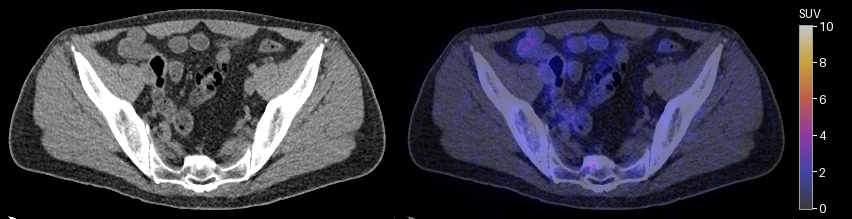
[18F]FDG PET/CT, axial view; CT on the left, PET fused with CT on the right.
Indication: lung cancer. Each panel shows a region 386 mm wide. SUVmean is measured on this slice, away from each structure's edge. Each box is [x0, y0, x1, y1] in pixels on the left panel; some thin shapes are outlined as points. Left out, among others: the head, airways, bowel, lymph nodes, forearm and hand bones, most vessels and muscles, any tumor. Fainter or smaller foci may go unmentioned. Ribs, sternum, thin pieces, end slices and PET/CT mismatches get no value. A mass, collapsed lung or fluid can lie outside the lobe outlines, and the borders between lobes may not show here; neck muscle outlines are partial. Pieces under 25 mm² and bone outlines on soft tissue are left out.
Pelvis.
Anatomy and uptake:
Left iliac artery: [249, 64, 255, 71]
Right iliac artery: [140, 64, 148, 71]
Left iliac vein: [244, 76, 254, 94]
Right iliac vein: [143, 72, 152, 83]
Left gluteus maximus: outline 338,138 352,141 351,149 343,157 287,175 263,188 252,188 252,182 284,156; SUVmean 0.5
Right gluteus maximus: outline 44,132 69,136 115,156 142,172 154,189 141,188 111,172 53,154 43,143; SUVmean 0.5
Left gluteus medius: [290, 58, 359, 145]; SUVmean 0.6
Right gluteus medius: [36, 64, 114, 146]; SUVmean 0.6
Left gluteus minimus: outline 329,50 339,56 331,83 319,103 308,114 298,117 298,110 317,83 321,56; SUVmean 0.7
Right gluteus minimus: outline 61,53 68,56 78,81 102,113 105,123 99,123 84,111 67,88 58,69; SUVmean 0.6
Left iliopsoas: [252, 39, 317, 97]; SUVmean 0.7
Right iliopsoas: [78, 44, 143, 98]; SUVmean 0.8
Left ilium: outline 322,44 312,91 293,115 283,139 263,166 253,172 251,160 257,127 268,103 283,95 299,79; SUVmean 1.1
Right ilium: outline 75,52 87,61 111,94 132,107 143,124 149,144 144,168 139,168 128,157 111,131 107,118 85,91; SUVmean 1.4
Sacrum: [150, 147, 250, 191]; SUVmean 1.3